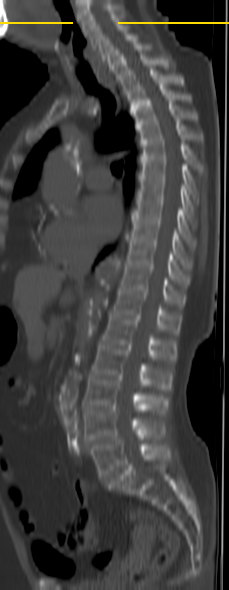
The yellow line on this side view shows where the following axial slice lies.
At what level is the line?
Level: C3.
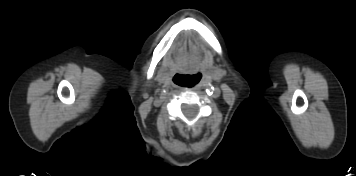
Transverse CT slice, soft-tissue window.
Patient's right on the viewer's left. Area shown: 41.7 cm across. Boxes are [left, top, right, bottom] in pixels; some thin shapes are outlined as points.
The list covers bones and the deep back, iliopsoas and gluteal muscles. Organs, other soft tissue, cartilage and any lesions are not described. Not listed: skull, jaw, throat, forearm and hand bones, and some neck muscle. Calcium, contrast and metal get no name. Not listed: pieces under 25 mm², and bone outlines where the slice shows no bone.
The C3 vertebra is at outline 188,91 194,92 199,97 206,95 210,102 206,102 203,98 198,99 199,104 181,102 179,109 184,119 179,116 172,118 167,106 173,94 178,96. Part of C4 at [185, 106, 209, 123]. Left humerus at [291, 89, 306, 113]. Right humerus: [58, 80, 74, 103].